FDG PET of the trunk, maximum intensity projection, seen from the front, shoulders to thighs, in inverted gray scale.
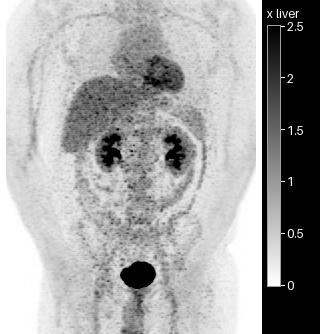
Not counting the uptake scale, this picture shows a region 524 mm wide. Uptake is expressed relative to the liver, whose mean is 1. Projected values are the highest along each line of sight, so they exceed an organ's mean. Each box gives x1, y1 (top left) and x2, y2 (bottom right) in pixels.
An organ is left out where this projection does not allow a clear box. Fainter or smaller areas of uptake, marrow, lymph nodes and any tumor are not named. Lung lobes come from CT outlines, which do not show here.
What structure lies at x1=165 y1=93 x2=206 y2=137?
Spleen, projected value about 0.9 x the liver's mean.
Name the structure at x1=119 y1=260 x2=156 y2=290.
Urinary bladder, peak above 2.5 times the liver's mean, the top of the scale.
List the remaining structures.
Right kidney: x1=93 y1=117 x2=127 y2=173; peak above 2.5 times the liver's mean, the top of the scale
Left kidney: x1=158 y1=120 x2=193 y2=177; peak above 2.5 times the liver's mean, the top of the scale
Heart: x1=111 y1=48 x2=186 y2=96; peak above 2.5 times the liver's mean, the top of the scale
Liver: x1=63 y1=73 x2=163 y2=154; projected value about 1.4 x the liver's mean